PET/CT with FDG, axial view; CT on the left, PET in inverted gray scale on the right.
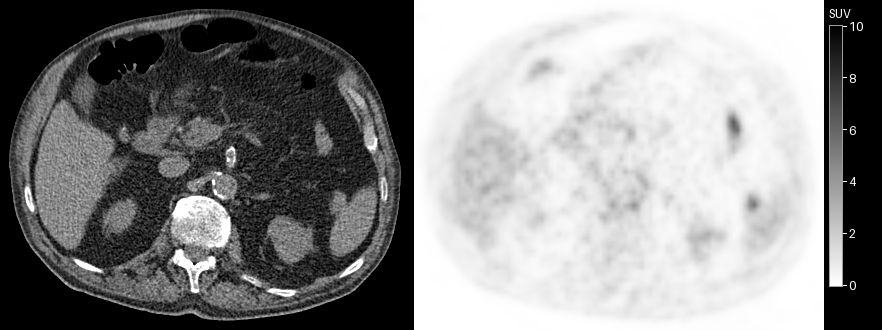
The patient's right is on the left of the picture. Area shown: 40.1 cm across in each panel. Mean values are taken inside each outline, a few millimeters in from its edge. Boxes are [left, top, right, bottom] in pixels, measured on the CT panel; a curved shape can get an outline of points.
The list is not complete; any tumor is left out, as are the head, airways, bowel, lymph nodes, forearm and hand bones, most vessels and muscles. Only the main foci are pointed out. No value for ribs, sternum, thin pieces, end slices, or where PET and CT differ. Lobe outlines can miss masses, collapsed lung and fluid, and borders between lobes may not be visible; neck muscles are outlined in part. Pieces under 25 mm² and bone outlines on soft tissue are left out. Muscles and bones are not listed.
Abdominal level.
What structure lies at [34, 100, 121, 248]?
Liver, SUVmean 2.0.
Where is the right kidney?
At [102, 199, 136, 232].
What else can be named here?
Stomach: [243, 48, 282, 65]
Portal and splenic vein: [206, 125, 221, 139]
Inferior vena cava: [159, 156, 188, 176]; SUVmean 1.6
Left kidney: [268, 216, 313, 262]; SUVmean 1.9
Gallbladder: [74, 77, 94, 105]
Aorta: [212, 174, 236, 198]; SUVmean 2.0
Spleen: [329, 188, 376, 255]; SUVmean 1.9
Pancreas: [180, 117, 211, 147]; SUVmean 1.6
There is also increased uptake at [315, 116, 325, 134] and [335, 200, 342, 207] (brightest of these: peak SUV 6.4 in this picture), outside the named organs.